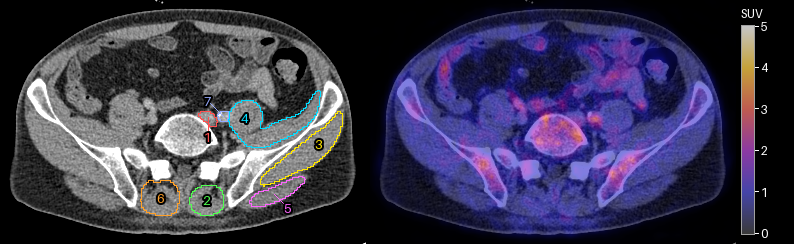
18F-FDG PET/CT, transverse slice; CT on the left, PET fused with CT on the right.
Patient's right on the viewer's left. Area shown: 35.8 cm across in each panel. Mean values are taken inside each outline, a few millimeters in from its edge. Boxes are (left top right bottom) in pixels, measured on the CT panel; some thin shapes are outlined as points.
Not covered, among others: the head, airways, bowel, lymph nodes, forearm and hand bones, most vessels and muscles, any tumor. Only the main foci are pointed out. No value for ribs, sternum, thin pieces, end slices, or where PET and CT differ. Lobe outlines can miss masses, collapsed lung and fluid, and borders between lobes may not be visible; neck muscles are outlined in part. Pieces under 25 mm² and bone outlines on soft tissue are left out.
The slice passes through the pelvis.
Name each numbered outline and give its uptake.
1: left iliac vein
2: left paraspinal muscles, mean SUV 0.8
3: left gluteus medius, mean SUV 0.8
4: left iliopsoas muscle, mean SUV 0.9
5: left gluteus maximus, mean SUV 0.8
6: right paraspinal muscles, mean SUV 0.9
7: left iliac artery
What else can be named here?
Right iliac artery: (143 99 153 109)
Right iliac vein: (146 111 156 124)
Right gluteus maximus: (63 177 116 209); mean SUV 0.7
Right gluteus medius: outline 29,110 107,171 111,183 108,186 92,183 49,161 35,146 27,129 26,113; mean SUV 0.9
Right iliopsoas muscle: (52 94 143 144); mean SUV 1.0
Left iliac bone: outline 328,80 339,88 342,96 333,115 274,159 256,177 251,192 234,206 229,206 228,190 235,183 248,154 273,150 302,133 317,115; mean SUV 1.7
Right iliac bone: outline 38,77 45,83 54,113 67,127 97,147 119,148 123,164 136,187 134,207 128,206 115,192 111,174 96,158 86,152 70,133 35,109 27,88; mean SUV 1.6
Sacrum: (123 148 167 170) and (203 151 245 173); mean SUV 1.5
Vertebra: (155 114 216 155) and (157 167 170 178) and (200 168 213 178); mean SUV 2.1